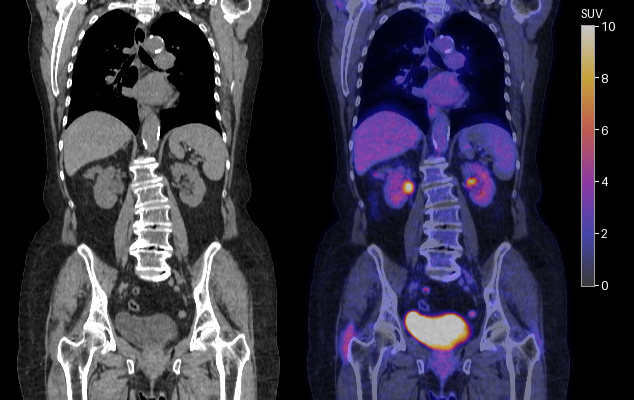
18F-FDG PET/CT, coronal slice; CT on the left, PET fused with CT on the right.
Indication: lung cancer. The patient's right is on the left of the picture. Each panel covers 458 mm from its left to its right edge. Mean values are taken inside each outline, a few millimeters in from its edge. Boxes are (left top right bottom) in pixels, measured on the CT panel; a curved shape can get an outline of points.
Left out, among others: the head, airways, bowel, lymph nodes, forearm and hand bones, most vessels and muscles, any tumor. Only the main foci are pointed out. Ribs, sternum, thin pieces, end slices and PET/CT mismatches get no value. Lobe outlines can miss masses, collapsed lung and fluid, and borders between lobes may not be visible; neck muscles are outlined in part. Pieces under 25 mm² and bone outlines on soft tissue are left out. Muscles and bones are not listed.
The plane lies in the middle of the trunk.
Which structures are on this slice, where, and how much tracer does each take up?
Anatomy and uptake:
Left adrenal: (168 153 171 157)
Right adrenal: (121 140 129 150)
Bladder: (115 312 176 346); peak above the display maximum of SUV 10
Left kidney: (171 163 205 206); mean SUV 3.4
Right kidney: (93 167 116 208); mean SUV 3.5
Liver: (64 111 130 176); mean SUV 3.2
Lower lobe of the left lung: (159 77 221 134); mean SUV 0.6
Lower lobe of the right lung: (67 61 138 132); mean SUV 0.7
Upper lobe of the left lung: (151 12 213 87); mean SUV 0.6
Upper lobe of the right lung: (75 11 135 64); mean SUV 0.6
Pancreas: (192 160 195 164)
Spleen: (169 123 226 180); mean SUV 2.1
Left atrium: (134 75 168 103); mean SUV 2.6
Aorta: (141 114 158 152) and (147 37 162 50); mean SUV 2.4
Left iliac vein: (173 270 181 283)
Pulmonary artery: (156 53 172 67); mean SUV 2.4
On PET there is increased uptake at (176 177 187 187), (186 191 194 197) and (191 174 196 178), in or next to the left kidney (highest among them: SUV up to 9.8 here). On PET there is increased uptake at (103 195 108 201) and (111 181 123 194), in or next to the right kidney (brightest of these: peak above the display maximum of SUV 10).
There is a focus of increased uptake in the right gluteus medius (SUV up to 4.8 here), at (56 333 59 341).
There is also increased uptake at (54 344 56 350) (SUV up to 4.9 here).